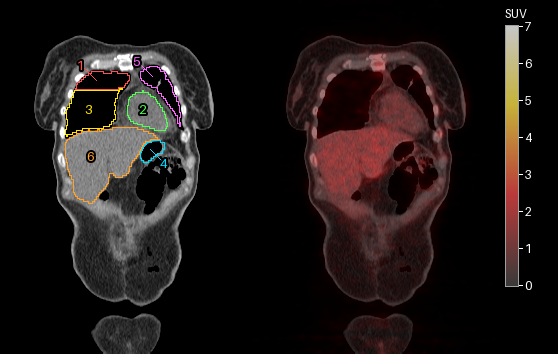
18F-FDG PET/CT, coronal view; left: CT; right: fused PET/CT.
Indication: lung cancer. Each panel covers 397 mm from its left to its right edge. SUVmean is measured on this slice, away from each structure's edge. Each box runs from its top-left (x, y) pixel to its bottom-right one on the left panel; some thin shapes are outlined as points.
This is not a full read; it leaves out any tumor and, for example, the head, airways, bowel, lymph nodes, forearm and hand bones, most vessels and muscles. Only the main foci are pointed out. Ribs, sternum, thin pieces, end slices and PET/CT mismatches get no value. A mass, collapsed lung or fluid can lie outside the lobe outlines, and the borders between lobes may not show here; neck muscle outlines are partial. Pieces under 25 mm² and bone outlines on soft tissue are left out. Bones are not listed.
The plane lies in the front part of the trunk.
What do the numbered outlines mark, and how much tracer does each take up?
1: right upper lobe
2: right ventricle, SUVmean 1.1
3: right middle lobe, SUVmean 0.4
4: stomach, SUVmean 0.5
5: left upper lobe, SUVmean 0.3
6: liver